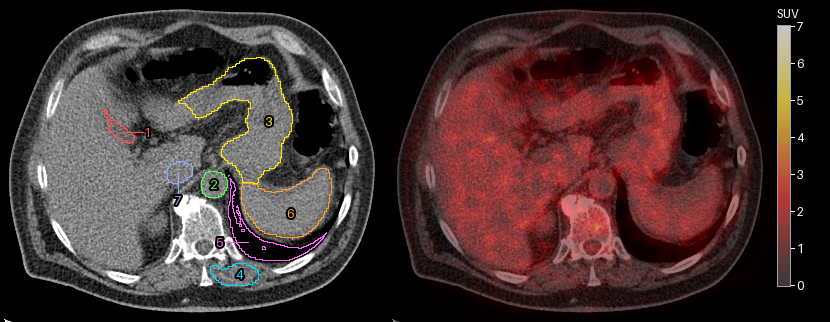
18F-FDG PET/CT, axial view; left: CT; right: fused PET/CT.
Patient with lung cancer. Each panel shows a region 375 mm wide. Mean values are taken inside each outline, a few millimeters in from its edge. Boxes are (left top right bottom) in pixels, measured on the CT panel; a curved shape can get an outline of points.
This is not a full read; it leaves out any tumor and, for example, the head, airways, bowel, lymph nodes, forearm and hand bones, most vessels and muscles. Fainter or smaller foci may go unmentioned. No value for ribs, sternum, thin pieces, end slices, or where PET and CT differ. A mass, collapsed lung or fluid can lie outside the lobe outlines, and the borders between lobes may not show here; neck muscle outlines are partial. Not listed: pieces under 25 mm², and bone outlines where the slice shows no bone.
Level of the lung bases and upper abdomen.
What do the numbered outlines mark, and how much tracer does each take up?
1: gallbladder
2: aorta, mean SUV 1.3, below the liver
3: stomach with its contents, mean SUV 1.8, similar to the liver
4: left paraspinal muscles, mean SUV 0.7
5: lower lobe of the left lung, mean SUV 0.4, well below the liver
6: spleen, mean SUV 1.5, similar to the liver
7: IVC, mean SUV 1.9, similar to the liver
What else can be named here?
Right adrenal: (164 184 178 197)
Right kidney: (142 212 166 236)
Liver: (47 49 203 270) and (144 98 197 128) and (150 47 174 54); mean SUV 1.7
Portal or splenic vein: (145 146 167 159)
Right paraspinal muscles: (144 265 198 290); mean SUV 0.9
Vertebrae (parts of two levels): (179 199 225 259) and (200 268 212 285); mean SUV 2.0
Right ribs: (47 80 63 114) and (38 164 46 187) and (51 220 72 250) and (165 239 181 262) and (105 271 138 282)
Left ribs: (322 69 341 103) and (350 146 357 163) and (338 194 351 223) and (224 237 241 259) and (275 252 314 273)